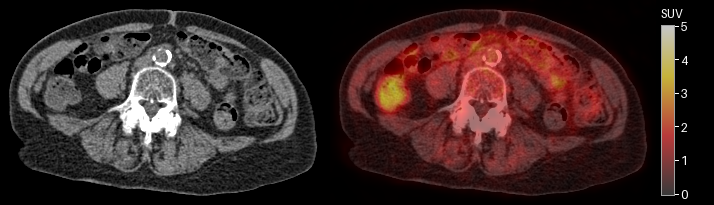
PET/CT with FDG, transverse slice; left: CT; right: fused PET/CT.
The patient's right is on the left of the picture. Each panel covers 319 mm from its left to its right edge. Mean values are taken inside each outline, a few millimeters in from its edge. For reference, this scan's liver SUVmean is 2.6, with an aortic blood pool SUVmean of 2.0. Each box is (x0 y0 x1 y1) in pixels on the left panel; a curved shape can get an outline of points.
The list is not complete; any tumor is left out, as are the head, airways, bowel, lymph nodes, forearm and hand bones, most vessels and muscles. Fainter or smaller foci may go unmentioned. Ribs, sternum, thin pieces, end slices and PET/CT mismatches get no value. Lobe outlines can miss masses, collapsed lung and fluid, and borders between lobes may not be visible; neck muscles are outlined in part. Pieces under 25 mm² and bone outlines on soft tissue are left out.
The slice passes through the abdomen.
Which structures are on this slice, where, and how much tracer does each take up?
[{"structure": "aorta", "location": "(153 49 170 63)"}, {"structure": "inferior vena cava", "location": "(136 57 150 66)"}, {"structure": "left deep back muscles", "location": "(156 132 210 174)", "uptake": "SUVmean 0.9"}, {"structure": "right deep back muscles", "location": "(82 121 141 168)", "uptake": "SUVmean 0.9"}, {"structure": "left psoas", "location": "(182 77 208 109)", "uptake": "SUVmean 0.8"}, {"structure": "right psoas", "location": "(97 64 125 97)", "uptake": "SUVmean 1.2"}, {"structure": "vertebrae (parts of two levels)", "location": "(114 67 176 143) and (171 118 178 134) and (123 120 128 131)", "uptake": "SUVmean 1.6"}]